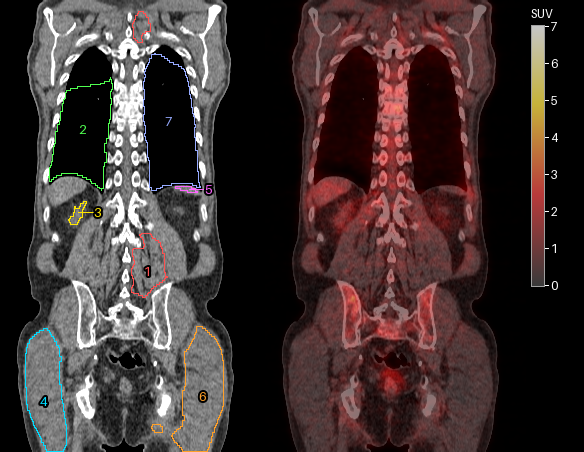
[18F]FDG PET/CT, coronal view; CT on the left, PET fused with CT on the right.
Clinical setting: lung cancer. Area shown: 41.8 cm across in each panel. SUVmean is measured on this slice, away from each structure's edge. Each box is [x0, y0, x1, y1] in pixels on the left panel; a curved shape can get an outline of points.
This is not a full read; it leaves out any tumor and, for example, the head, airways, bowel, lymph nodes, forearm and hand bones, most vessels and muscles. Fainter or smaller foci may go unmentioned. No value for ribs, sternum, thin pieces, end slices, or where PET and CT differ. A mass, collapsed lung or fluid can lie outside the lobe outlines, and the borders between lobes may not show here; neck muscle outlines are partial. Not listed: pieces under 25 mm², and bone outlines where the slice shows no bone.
The plane lies in the back part of the trunk.
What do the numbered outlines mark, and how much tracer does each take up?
1: left deep back muscles, SUVmean 0.7
2: right lower lobe, SUVmean 0.5, well below the liver
3: right kidney
4: right gluteus maximus, SUVmean 0.4
5: spleen
6: left gluteus maximus, SUVmean 0.4
7: left lower lobe, SUVmean 0.5, well below the liver
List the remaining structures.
Liver: [48, 176, 86, 205]; SUVmean 1.8
Left upper lobe: outline 161,45 169,47 178,54 183,62 183,67 178,63 170,61 161,53 152,53
Right upper lobe: [66, 47, 111, 89]; SUVmean 0.6, well below the liver
Right deep back muscles: [88, 229, 122, 301] and [104, 13, 126, 42]; SUVmean 0.7
Left gluteus medius: [168, 289, 194, 344]; SUVmean 0.7
Right gluteus medius: [50, 285, 75, 342]; SUVmean 0.8
Left ilium: [151, 281, 171, 348]; SUVmean 1.6
Left hip bone: [156, 375, 169, 415]
Right ilium: [72, 279, 95, 348]; SUVmean 1.8
Right hip bone: [76, 375, 94, 419]; SUVmean 0.7
Sacrum: [92, 304, 155, 346]; SUVmean 1.4
Left scapula: outline 214,4 218,6 219,10 203,39 206,49 207,72 205,82 202,85 204,47 202,39 197,34 203,33 207,25 209,8 and [181, 28, 193, 35]; SUVmean 0.5
Right scapula: outline 45,8 48,8 50,9 51,11 51,25 53,26 53,29 54,31 56,32 57,34 60,34 60,35 58,35 56,38 56,40 55,41 55,44 54,45 54,48 53,49 53,61 54,62 54,67 53,68 53,82 52,83 51,82 51,53 52,52 52,47 54,46 54,36 46,20 46,17 45,16 45,13 44,12 44,9 and [65, 24, 73, 35]; SUVmean 0.5
Vertebrae (parts of 16 levels): [127, 13, 130, 22] and [125, 26, 131, 37] and [107, 32, 112, 40] and [144, 32, 148, 38] and [118, 39, 137, 50] and [112, 49, 125, 59] and [131, 49, 144, 57] and [120, 64, 123, 80] and [133, 66, 137, 80] and [118, 84, 139, 100] and [116, 101, 139, 117] and [116, 118, 125, 132] and [127, 120, 136, 132] and [115, 135, 122, 147] and [130, 135, 136, 147] and [114, 152, 120, 164] and [131, 152, 137, 164] and [113, 171, 120, 185] and [132, 171, 139, 185] and outline 116,193 118,193 120,203 122,204 122,215 120,216 120,222 118,208 115,205 114,207 107,205 107,203 114,198 and [129, 193, 145, 222] and [135, 214, 141, 228] and [110, 216, 117, 226] and [116, 223, 134, 243] and [145, 223, 151, 230] and [111, 238, 115, 245] and [135, 238, 140, 247] and [123, 248, 130, 262] and [121, 268, 128, 282] and [120, 287, 128, 297]; SUVmean 1.8
Right ribs: [76, 34, 96, 46] and [99, 47, 111, 53] and [65, 54, 76, 65] and [112, 60, 117, 72] and [60, 73, 68, 83] and [114, 79, 118, 91] and [57, 94, 63, 104] and [113, 94, 118, 106] and [112, 113, 115, 123] and [53, 114, 58, 127] and [109, 131, 114, 142] and [48, 139, 53, 151] and [107, 154, 112, 162] and [43, 169, 47, 181] and [105, 178, 111, 188] and [43, 208, 47, 220] and [52, 234, 56, 241]
Left ribs: [160, 32, 179, 40] and [145, 45, 156, 53] and [177, 49, 190, 59] and [138, 60, 144, 72] and [186, 68, 195, 78] and [138, 81, 141, 91] and [191, 86, 197, 97] and [138, 96, 142, 108] and [194, 109, 198, 121] and [137, 114, 141, 125] and [137, 131, 142, 142] and [196, 133, 201, 145] and [140, 152, 145, 160] and [199, 163, 204, 177] and [141, 180, 148, 190] and [201, 204, 206, 220] and [194, 231, 198, 239]